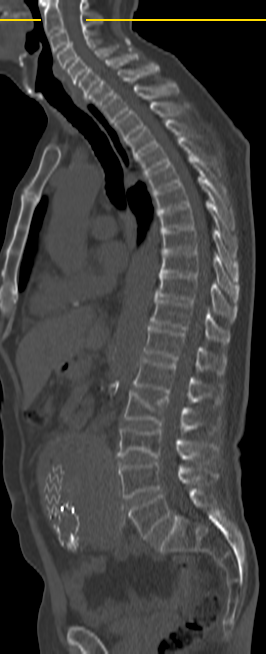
The yellow line on this side view shows where the following axial slice lies.
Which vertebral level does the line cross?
The line runs through the body of C2.
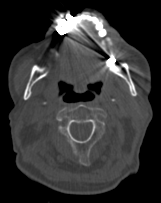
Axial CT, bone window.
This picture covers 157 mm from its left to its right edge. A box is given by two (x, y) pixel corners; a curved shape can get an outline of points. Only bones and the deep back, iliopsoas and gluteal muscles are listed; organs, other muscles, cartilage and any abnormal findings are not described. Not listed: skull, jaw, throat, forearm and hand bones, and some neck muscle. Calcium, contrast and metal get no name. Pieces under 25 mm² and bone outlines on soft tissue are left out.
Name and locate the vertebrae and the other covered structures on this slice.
C2 vertebra: (57, 105)-(106, 164)